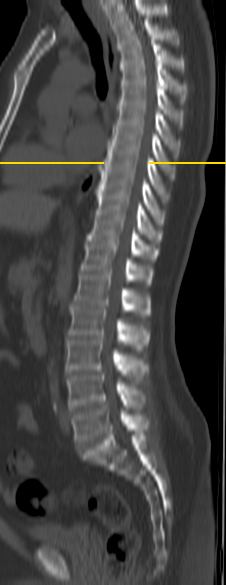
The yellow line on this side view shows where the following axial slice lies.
The line runs through the body of T8.
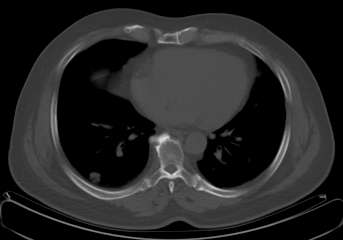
CT, axial slice, bone window.
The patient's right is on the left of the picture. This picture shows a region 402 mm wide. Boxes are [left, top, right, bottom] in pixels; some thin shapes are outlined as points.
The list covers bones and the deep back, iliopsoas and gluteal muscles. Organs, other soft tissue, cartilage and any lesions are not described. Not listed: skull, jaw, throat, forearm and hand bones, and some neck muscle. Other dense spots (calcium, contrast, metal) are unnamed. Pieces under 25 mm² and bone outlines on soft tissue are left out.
| Structure | Location |
|---|---|
| part of T7 | [169, 181, 173, 191] |
| T8 vertebra | outline 164,141 178,143 183,154 181,165 192,177 194,186 188,185 177,176 163,177 154,185 141,189 161,166 158,148 |
| left 5th rib | [242, 42, 264, 59] |
| left 6th rib | outline 275,65 281,69 285,76 290,90 291,101 288,101 285,97 |
| left 7th rib | outline 288,122 290,122 290,128 285,152 278,166 267,179 270,166 281,146 |
| left 8th rib | outline 194,174 218,189 230,191 245,189 246,193 223,197 199,190 |
| right 6th rib | outline 84,41 85,43 66,65 61,70 57,70 62,59 72,49 |
| right 7th rib | [51, 99, 57, 148] |
| right 8th rib | outline 62,165 82,181 100,190 121,191 135,188 146,177 144,188 120,198 99,198 79,187 |
| sternum | [157, 32, 180, 44] |
| left deep back muscles | [175, 182, 212, 206] |
| right deep back muscles | [129, 183, 166, 208] |